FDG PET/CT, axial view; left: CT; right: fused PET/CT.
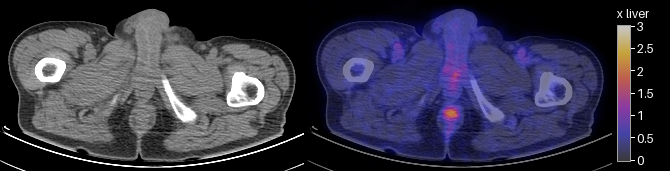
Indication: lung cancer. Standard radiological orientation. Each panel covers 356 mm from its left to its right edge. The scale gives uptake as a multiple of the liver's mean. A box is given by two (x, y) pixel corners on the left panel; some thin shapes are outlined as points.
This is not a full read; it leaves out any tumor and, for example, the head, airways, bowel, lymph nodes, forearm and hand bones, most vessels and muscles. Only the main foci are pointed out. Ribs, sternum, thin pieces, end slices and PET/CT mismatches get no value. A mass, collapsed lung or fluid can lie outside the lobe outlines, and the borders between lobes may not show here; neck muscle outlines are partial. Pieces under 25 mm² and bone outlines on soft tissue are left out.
The slice passes through the pelvis.
[{"structure": "left gluteus maximus", "location": "(166, 114)-(256, 151)", "uptake": "mean uptake 0.3 times the liver's"}, {"structure": "right gluteus maximus", "location": "(37, 96)-(110, 141)", "uptake": "mean uptake 0.3 times the liver's"}, {"structure": "left iliopsoas", "location": "(225, 64)-(238, 76)"}, {"structure": "left inferior pubic (ischiopubic) ramus and ischium", "location": "outline (162, 76) (167, 80) (177, 99) (195, 114) (193, 120) (186, 122) (177, 116) (163, 87)"}, {"structure": "left femur", "location": "(227, 72)-(264, 106)", "uptake": "mean uptake 0.4 times the liver's"}, {"structure": "right femur", "location": "(35, 57)-(65, 82)", "uptake": "mean uptake 0.4 times the liver's"}]